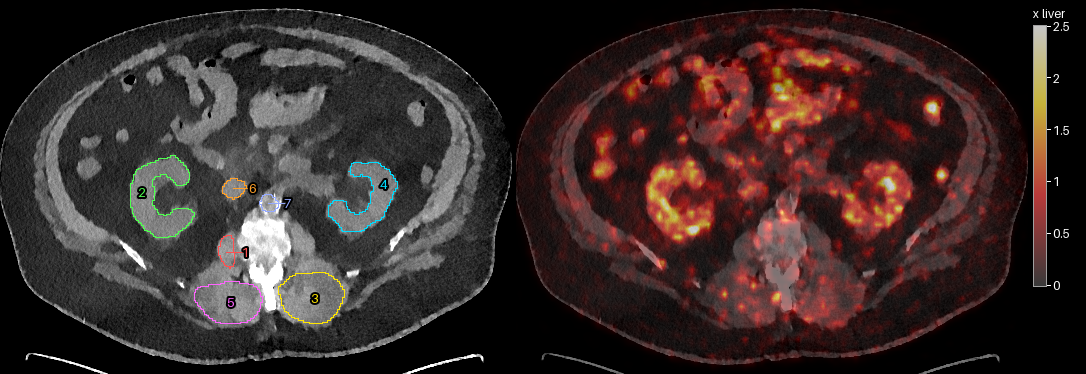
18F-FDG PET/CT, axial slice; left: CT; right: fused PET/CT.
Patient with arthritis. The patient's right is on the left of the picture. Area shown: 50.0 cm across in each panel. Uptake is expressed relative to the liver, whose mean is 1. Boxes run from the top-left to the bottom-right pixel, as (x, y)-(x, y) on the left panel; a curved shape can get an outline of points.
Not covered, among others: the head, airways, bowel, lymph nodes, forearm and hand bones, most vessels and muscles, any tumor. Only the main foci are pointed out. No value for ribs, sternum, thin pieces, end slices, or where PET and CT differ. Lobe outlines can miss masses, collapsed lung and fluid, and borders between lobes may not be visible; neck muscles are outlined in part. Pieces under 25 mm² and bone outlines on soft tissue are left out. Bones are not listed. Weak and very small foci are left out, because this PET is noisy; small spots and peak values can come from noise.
Abdomen.
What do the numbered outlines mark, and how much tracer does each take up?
1: right psoas, mean uptake 0.1 times the liver's
2: right kidney, mean uptake 1.3 times the liver's
3: left deep back muscles, mean uptake 0.4 times the liver's
4: left kidney, mean uptake 1.0 times the liver's
5: right deep back muscles, mean uptake 0.4 times the liver's
6: inferior vena cava, mean uptake 0.9 times the liver's
7: aorta, mean uptake 0.5 times the liver's
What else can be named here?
Pancreas: (229, 148)-(257, 167)
Left psoas: (291, 224)-(311, 258); mean uptake 0.1 times the liver's
On PET there is increased uptake at (366, 178)-(378, 190), in or next to the left kidney (peak over 2.5 x liver, where the scale ends). On PET there is increased uptake at (145, 199)-(152, 209) and (172, 226)-(182, 233), in or next to the right kidney (brightest of these: peak over 2.5 x liver, where the scale ends).
Further areas of uptake in the abdomen or pelvis: (412, 103)-(419, 112); peak over 2.5 x liver, where the scale ends.